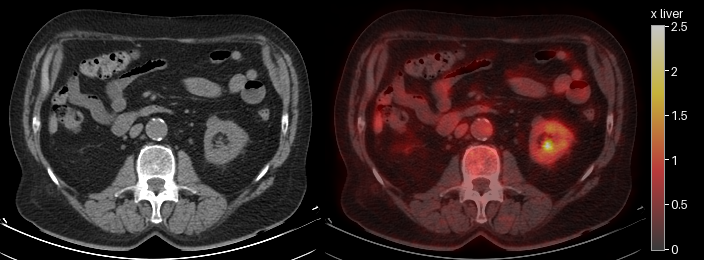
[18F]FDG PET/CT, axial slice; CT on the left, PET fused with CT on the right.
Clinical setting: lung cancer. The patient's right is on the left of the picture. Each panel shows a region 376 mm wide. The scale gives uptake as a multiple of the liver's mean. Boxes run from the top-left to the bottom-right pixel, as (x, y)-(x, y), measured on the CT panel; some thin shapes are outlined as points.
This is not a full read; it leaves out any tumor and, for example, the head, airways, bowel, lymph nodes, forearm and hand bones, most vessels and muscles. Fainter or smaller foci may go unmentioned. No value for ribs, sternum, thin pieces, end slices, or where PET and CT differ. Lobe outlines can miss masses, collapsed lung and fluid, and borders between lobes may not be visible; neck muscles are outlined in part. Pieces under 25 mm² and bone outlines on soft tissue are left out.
Abdominal level.
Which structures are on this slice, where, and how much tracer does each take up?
On this slice:
- Left kidney: (204, 117)-(248, 163); mean uptake 1.1 times the liver's
- Liver: (49, 117)-(56, 132)
- Aorta: (145, 118)-(167, 139); mean uptake 0.8 times the liver's
- Inferior vena cava: (130, 123)-(143, 136)
- Left deep back muscles: (163, 194)-(223, 232); mean uptake 0.2 times the liver's
- Right deep back muscles: (86, 199)-(149, 231); mean uptake 0.3 times the liver's
- Left psoas: (178, 152)-(195, 183); mean uptake 0.3 times the liver's
- Right psoas: (118, 158)-(134, 186); mean uptake 0.3 times the liver's
- Vertebrae (parts of two levels): outline (149, 146) (161, 146) (171, 152) (174, 161) (172, 181) (177, 186) (186, 188) (177, 190) (176, 201) (171, 199) (171, 194) (164, 186) (166, 181) (157, 176) (145, 181) (147, 187) (136, 202) (131, 189) (116, 195) (137, 184) (137, 160) (140, 152) and (142, 191)-(170, 222); mean uptake 0.8 times the liver's
- Right ribs: (33, 118)-(39, 131) and (48, 169)-(57, 184)
- Left ribs: (282, 116)-(287, 132) and (257, 167)-(267, 180)
Increased uptake in or close to the left kidney lies at (220, 142)-(225, 148); peak above 2.5 times the liver's mean, the top of the scale.